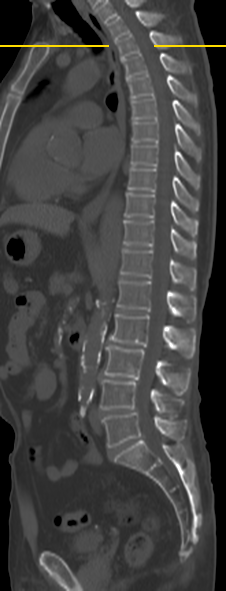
Sagittal CT along the spine; the yellow line, broken over the vertebra, marks the level of the next picture.
The line runs through the body of T3.
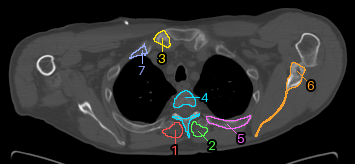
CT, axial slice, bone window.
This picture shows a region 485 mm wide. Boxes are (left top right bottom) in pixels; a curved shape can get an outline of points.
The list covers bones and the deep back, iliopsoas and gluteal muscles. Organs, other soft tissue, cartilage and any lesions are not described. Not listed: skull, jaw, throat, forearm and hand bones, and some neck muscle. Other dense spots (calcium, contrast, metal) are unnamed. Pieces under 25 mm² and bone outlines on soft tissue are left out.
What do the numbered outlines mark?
1: right deep back muscles
2: left deep back muscles
3: right clavicle
4: T3 vertebra
5: left 4th rib
6: left scapula
7: right 1st rib
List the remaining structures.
Part of T4: (199 119 206 126) and (163 121 172 127) and (193 111 198 114)
Left 1st rib: (216 46 234 58)
Left 2nd rib: (247 70 257 79)
Left 3rd rib: (253 91 258 103)
Right 2nd rib: (108 65 119 80)
Right 3rd rib: (105 88 111 102)
Right 4th rib: outline 113,113 135,125 149,125 161,119 163,119 163,123 158,128 138,132 123,127 115,119
Sternum: (165 29 199 40)
Left clavicle: (194 31 210 49)
Left humerus: (295 32 320 67)
Right humerus: (36 54 55 75)
Right scapula: outline 83,101 89,103 94,115 108,129 114,132 116,137 124,142 123,144 118,143 114,136 106,132 94,118 80,110 78,103